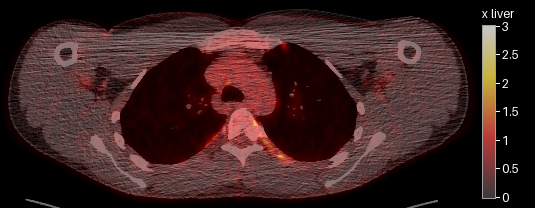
18F-FDG PET/CT, axial view; PET fused with CT.
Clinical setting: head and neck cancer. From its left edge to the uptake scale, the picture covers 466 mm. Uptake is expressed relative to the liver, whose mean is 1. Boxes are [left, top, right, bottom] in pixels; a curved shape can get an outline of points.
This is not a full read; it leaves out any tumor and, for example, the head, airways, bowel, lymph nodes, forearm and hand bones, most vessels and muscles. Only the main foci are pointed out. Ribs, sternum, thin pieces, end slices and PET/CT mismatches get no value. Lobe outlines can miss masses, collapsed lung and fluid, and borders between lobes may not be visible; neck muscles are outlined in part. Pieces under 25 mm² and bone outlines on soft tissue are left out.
The slice passes through the chest.
| Structure | Location | Uptake |
|---|---|---|
| left lower lobe | [261, 122, 336, 161] | mean uptake 0.3 times the liver's |
| right lower lobe | outline 217,127 204,145 184,160 154,163 143,157 146,153 190,141 | - |
| left upper lobe | [257, 46, 354, 148] | mean uptake 0.2 times the liver's |
| right upper lobe | [120, 50, 224, 155] | mean uptake 0.2 times the liver's |
| aorta | [231, 66, 273, 112] | mean uptake 0.8 times the liver's |
| left deep back muscles | [247, 153, 278, 179] | mean uptake 0.3 times the liver's |
| right deep back muscles | [201, 153, 238, 178] | mean uptake 0.3 times the liver's |
| left humerus | [397, 40, 420, 64] | mean uptake 0.3 times the liver's |
| right humerus | [53, 42, 77, 66] | mean uptake 0.2 times the liver's |
| left scapula | outline 379,131 384,135 382,141 364,155 345,176 327,186 325,184 327,181 339,178 354,164 368,146 373,135 | - |
| right scapula | outline 95,135 101,140 117,166 131,176 140,179 144,186 140,186 122,173 107,155 93,146 91,137 | - |
| sternum | [207, 29, 269, 49] | - |
| vertebra | [228, 108, 258, 140] and [222, 144, 261, 162] | mean uptake 0.8 times the liver's |
| right ribs | [132, 71, 144, 86] and [112, 112, 119, 120] and [114, 134, 123, 146] and [131, 156, 148, 169] | - |
| left ribs | [327, 62, 338, 75] and [357, 103, 363, 112] and [355, 128, 361, 139] and [259, 128, 265, 136] and [331, 153, 346, 165] | - |
Focal uptake in the chest, left of the midline, next to the left lower lobe and the left deep back muscles, at [278, 153, 283, 158]: peak uptake 2.0 times the liver's mean. Focal uptake in the chest, left of the midline, next to the left lower lobe, at [264, 139, 272, 149]: peak uptake 1.6 times the liver's mean.